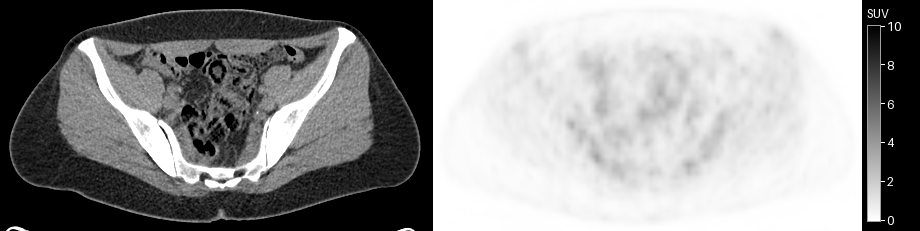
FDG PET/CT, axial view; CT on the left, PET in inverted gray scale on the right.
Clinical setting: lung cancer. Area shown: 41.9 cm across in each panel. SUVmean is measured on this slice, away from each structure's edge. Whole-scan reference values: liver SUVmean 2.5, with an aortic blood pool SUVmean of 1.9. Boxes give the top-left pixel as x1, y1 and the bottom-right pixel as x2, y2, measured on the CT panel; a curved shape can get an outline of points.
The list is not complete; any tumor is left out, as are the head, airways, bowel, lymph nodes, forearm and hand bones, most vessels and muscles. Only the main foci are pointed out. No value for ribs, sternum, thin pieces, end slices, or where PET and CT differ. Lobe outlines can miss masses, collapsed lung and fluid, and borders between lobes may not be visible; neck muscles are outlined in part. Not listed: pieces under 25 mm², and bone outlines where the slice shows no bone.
Pelvis.
Anatomy and uptake:
Left iliac artery: x1=259 y1=86 x2=265 y2=92
Right iliac artery: x1=167 y1=86 x2=175 y2=95
Left iliac vein: x1=261 y1=96 x2=274 y2=109
Right iliac vein: x1=164 y1=96 x2=177 y2=108
Left gluteus maximus: outline 363,123 368,126 369,142 362,151 304,169 274,188 264,186 267,176 293,153; mean SUV 0.7
Right gluteus maximus: outline 65,130 126,147 174,178 183,189 180,192 167,191 120,166 85,154 70,142; mean SUV 0.6
Left gluteus medius: outline 359,52 365,55 368,64 365,114 308,140 298,140 299,132 316,109 343,88 353,56; mean SUV 1.1
Right gluteus medius: x1=58 y1=66 x2=135 y2=145; mean SUV 0.7
Left gluteus minimus: outline 349,47 352,50 351,66 342,88 325,103 316,106 332,85 339,61; mean SUV 1.1
Right gluteus minimus: outline 79,56 88,59 98,91 118,115 105,111 85,94 79,80; mean SUV 0.8
Left iliopsoas muscle: x1=262 y1=45 x2=335 y2=103; mean SUV 0.9
Right iliopsoas muscle: x1=104 y1=56 x2=163 y2=109; mean SUV 0.9
Left iliac bone: outline 339,29 351,32 354,40 338,56 331,83 306,112 288,146 271,166 267,165 267,130 273,115 308,95 323,77 335,57; mean SUV 1.7
Right iliac bone: outline 89,38 92,38 112,88 125,103 149,113 160,123 158,126 168,141 174,167 169,174 141,145 125,116 99,88 92,59 79,49 79,44; mean SUV 1.9
Sacrum: outline 162,124 172,130 186,163 209,169 234,169 232,175 235,178 246,174 244,166 261,151 265,129 266,168 258,173 257,179 241,177 232,186 207,185 210,175 206,171 199,172 195,182 187,182 176,171 172,144; mean SUV 1.9